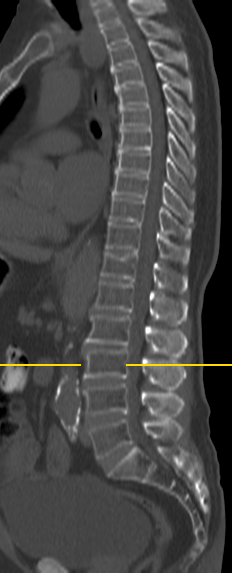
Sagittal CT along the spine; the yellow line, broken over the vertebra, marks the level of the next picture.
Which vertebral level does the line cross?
The slice is at L3.
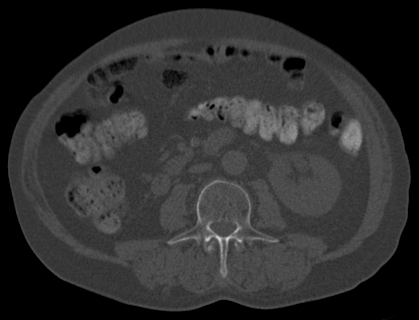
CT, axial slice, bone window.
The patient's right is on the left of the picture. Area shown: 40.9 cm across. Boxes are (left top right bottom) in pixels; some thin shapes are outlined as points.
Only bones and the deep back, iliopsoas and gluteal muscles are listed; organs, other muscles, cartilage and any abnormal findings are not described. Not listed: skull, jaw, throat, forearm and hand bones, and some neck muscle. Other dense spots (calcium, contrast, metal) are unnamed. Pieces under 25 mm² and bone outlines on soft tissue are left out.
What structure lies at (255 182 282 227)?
Left psoas muscle.
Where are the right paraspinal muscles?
At (138 245 217 289).
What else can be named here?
L3: outline 214,180 240,186 250,200 248,221 251,227 277,240 255,238 249,244 245,238 240,242 229,239 225,276 220,275 220,243 216,238 205,244 203,236 199,242 194,238 168,242 197,224 198,196 204,186
Left paraspinal muscles: (231 243 304 289)
Right psoas muscle: (161 185 187 229)